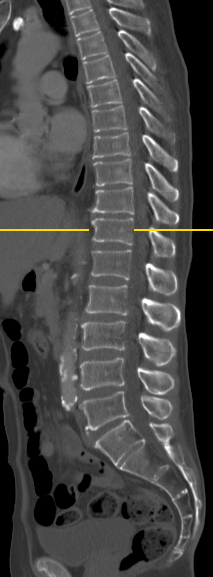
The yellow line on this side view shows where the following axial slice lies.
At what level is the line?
The line runs through the body of T12.
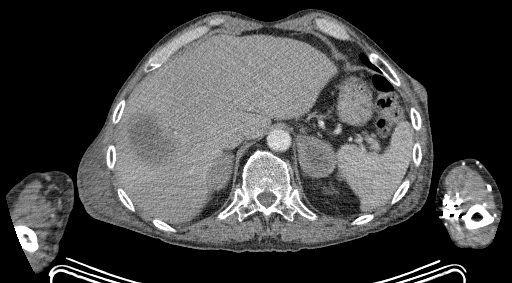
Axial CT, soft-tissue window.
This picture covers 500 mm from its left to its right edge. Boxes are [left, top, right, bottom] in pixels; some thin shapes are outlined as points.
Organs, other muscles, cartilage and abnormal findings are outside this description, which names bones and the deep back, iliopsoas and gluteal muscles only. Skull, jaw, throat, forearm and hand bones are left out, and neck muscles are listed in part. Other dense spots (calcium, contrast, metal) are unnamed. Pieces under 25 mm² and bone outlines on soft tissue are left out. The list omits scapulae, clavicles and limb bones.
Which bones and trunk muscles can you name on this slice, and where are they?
On this slice:
- T12: [237, 150, 294, 220]
- Left rib 7: outline 371,53 379,55 393,70 394,76 399,81 397,85 391,82 374,62 371,62
- Left rib 8: [411, 109, 419, 128]
- Left rib 9: [414, 144, 420, 163]
- Left rib 10: [392, 181, 408, 202]
- Left rib 11: [354, 215, 373, 223]
- Left rib 12: [290, 190, 316, 219]
- Right rib 7: [147, 60, 159, 68]
- Right rib 8: [114, 100, 123, 122]
- Right rib 9: [107, 146, 114, 166]
- Right rib 10: [118, 189, 133, 209]
- Right rib 11: [154, 220, 173, 229]
- Right rib 12: [217, 189, 243, 219]
- Left paraspinal muscles: [272, 220, 336, 240]
- Right paraspinal muscles: [198, 217, 262, 239]